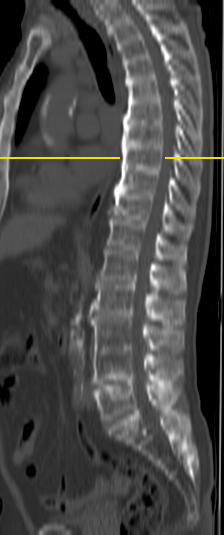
The yellow line on this side view shows where the following axial slice lies.
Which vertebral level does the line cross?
Level: T9.
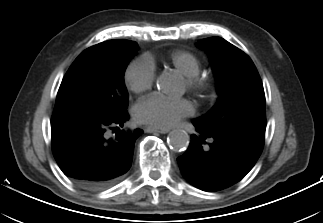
Axial CT, soft-tissue window.
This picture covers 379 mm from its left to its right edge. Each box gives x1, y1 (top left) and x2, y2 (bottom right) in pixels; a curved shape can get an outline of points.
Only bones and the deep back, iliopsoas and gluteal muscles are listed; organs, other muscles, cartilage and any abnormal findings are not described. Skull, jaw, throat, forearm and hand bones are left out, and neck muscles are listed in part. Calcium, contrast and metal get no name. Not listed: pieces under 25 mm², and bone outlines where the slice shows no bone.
[{"structure": "part of T8", "location": "x1=152 y1=189 x2=157 y2=202"}, {"structure": "T9 vertebra", "location": "x1=127 y1=136 x2=181 y2=194"}, {"structure": "left 5th rib", "location": "x1=227 y1=36 x2=248 y2=52"}, {"structure": "left 6th rib", "location": "x1=263 y1=79 x2=270 y2=103"}, {"structure": "left 7th rib", "location": "x1=265 y1=120 x2=273 y2=144"}, {"structure": "left 8th rib", "location": "x1=236 y1=165 x2=259 y2=190"}, {"structure": "left 9th rib", "location": "outline 180,182 200,191 213,194 214,198 200,197 191,194 180,186"}, {"structure": "right 5th rib", "location": "x1=88 y1=30 x2=109 y2=44"}, {"structure": "right 6th rib", "location": "x1=50 y1=74 x2=62 y2=98"}, {"structure": "right 7th rib", "location": "x1=43 y1=114 x2=50 y2=144"}, {"structure": "right 8th rib", "location": "outline 49,159 53,161 61,173 71,183 73,190 69,189 58,179 52,170"}, {"structure": "right 9th rib", "location": "x1=101 y1=179 x2=131 y2=197"}, {"structure": "sternum", "location": "x1=149 y1=27 x2=179 y2=39"}, {"structure": "left deep back muscles", "location": "x1=159 y1=190 x2=193 y2=204"}, {"structure": "right deep back muscles", "location": "x1=116 y1=189 x2=150 y2=202"}]